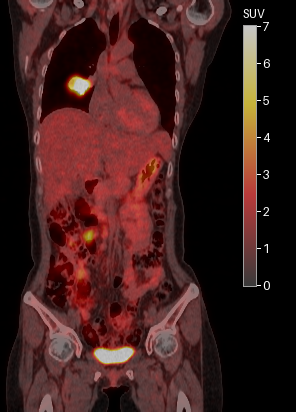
18F-FDG PET/CT, coronal slice; fused image.
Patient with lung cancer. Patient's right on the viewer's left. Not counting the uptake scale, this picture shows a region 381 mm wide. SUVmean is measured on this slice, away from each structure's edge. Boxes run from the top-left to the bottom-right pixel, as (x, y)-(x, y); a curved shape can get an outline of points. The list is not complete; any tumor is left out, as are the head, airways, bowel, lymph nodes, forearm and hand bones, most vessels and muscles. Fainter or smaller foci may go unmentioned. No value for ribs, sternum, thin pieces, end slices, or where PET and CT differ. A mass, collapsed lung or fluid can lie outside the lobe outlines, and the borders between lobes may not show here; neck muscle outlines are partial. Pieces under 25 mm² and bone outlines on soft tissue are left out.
The plane lies in the middle of the trunk.
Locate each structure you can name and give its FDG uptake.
Outlined structures:
Urinary bladder: (95, 348)-(133, 364); peak above SUV 7, the top of the scale
Liver: (40, 109)-(167, 214); SUVmean 1.8
Left lower lobe: (162, 120)-(167, 124)
Right lower lobe: (41, 82)-(84, 115); SUVmean 0.4
Right middle lobe: (49, 77)-(66, 91) and (81, 96)-(90, 106)
Left upper lobe: (129, 19)-(175, 134); SUVmean 0.4
Right upper lobe: (45, 19)-(104, 81); SUVmean 0.4
Pancreas: (94, 176)-(130, 211); SUVmean 1.9
Stomach: (134, 155)-(161, 199); SUVmean 3.0
Right thyroid lobe: (108, 4)-(113, 14)
Myocardium: outline (132, 90) (142, 90) (151, 97) (158, 107) (159, 121) (156, 128) (149, 134) (132, 132) (120, 117) (119, 107) (124, 110) (128, 121) (141, 131) (150, 129) (154, 124) (155, 110) (150, 101) (142, 95) (131, 93); SUVmean 2.0
Right atrium: (88, 84)-(117, 123); SUVmean 1.2
Left ventricle: (119, 94)-(154, 130); SUVmean 1.6
Right ventricle: (104, 110)-(128, 132); SUVmean 1.2
Aorta: (111, 41)-(133, 61) and (109, 77)-(127, 98); SUVmean 1.3
Left external iliac artery: (143, 311)-(147, 315)
Right iliac artery: (75, 309)-(80, 314)
Left external iliac vein: (143, 316)-(149, 325)
Right external iliac vein: (74, 315)-(80, 325)
Pulmonary artery: (111, 60)-(134, 78); SUVmean 1.2
Left gluteus medius: (188, 303)-(198, 332); SUVmean 0.7
Right gluteus medius: (23, 316)-(31, 336)
Left gluteus minimus: (179, 303)-(191, 336); SUVmean 0.8
Right gluteus minimus: (28, 305)-(42, 336); SUVmean 0.8
Left iliopsoas: outline (180, 294) (182, 294) (180, 299) (158, 323) (150, 323) (148, 309) (151, 305) (156, 311) (160, 307) (174, 302) and (166, 348)-(181, 372); SUVmean 0.9
Right iliopsoas: (47, 307)-(74, 327) and (48, 361)-(59, 375); SUVmean 0.8
Left ilium and acetabulum: outline (189, 283) (195, 283) (197, 295) (185, 303) (174, 324) (175, 332) (165, 332) (158, 336) (151, 345) (151, 353) (147, 353) (145, 343) (149, 331) (180, 301) (186, 293); SUVmean 1.0
Left inferior pubic (ischiopubic) ramus: (126, 369)-(133, 379)
Right ilium and acetabulum: outline (26, 290) (30, 290) (36, 301) (46, 307) (59, 322) (74, 331) (80, 343) (80, 355) (78, 357) (75, 348) (68, 344) (66, 340) (52, 340) (49, 338) (49, 328) (37, 309) (32, 304) (23, 301); SUVmean 1.0
Right inferior pubic (ischiopubic) ramus: (93, 371)-(98, 379)
Left clavicle: (157, 7)-(165, 14)
Right clavicle: (74, 0)-(82, 6)
Left femur: (154, 333)-(177, 357) and (176, 390)-(189, 411); SUVmean 0.4
Right femur: (48, 337)-(72, 362) and (39, 393)-(51, 411); SUVmean 0.4
Left humerus: (186, 0)-(213, 25); SUVmean 0.3
Right humerus: (29, 0)-(52, 8); SUVmean 0.4
Left scapula: (178, 6)-(181, 10) and (190, 22)-(194, 27)
Right scapula: (25, 56)-(27, 68) and (39, 9)-(43, 10)
Right ribs: (74, 19)-(84, 25) and (59, 30)-(65, 38) and (48, 49)-(53, 57) and (42, 66)-(46, 76) and (38, 84)-(42, 96) and (37, 107)-(40, 119) and (34, 133)-(39, 143) and (35, 157)-(40, 171)
Left ribs: (148, 21)-(158, 27) and (166, 34)-(172, 42) and (175, 52)-(178, 61) and (176, 71)-(178, 80) and (175, 90)-(177, 100) and (175, 112)-(177, 124) and (172, 135)-(175, 147) and (167, 161)-(171, 175)
There is a focus of increased uptake in the right lung field, in or next to the right upper lobe (peak above SUV 7, the top of the scale), at (66, 75)-(91, 96).
There is also increased uptake at (84, 232)-(92, 241) (peak SUV 5.6 in this picture), outside the named organs.